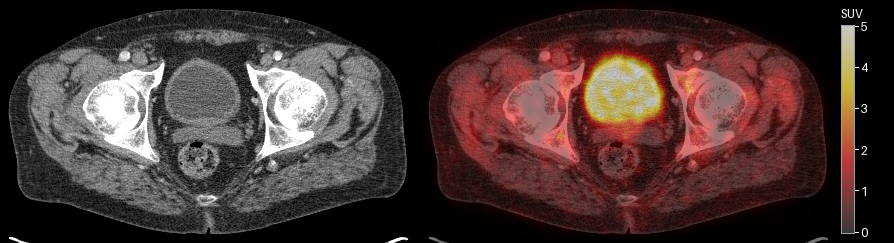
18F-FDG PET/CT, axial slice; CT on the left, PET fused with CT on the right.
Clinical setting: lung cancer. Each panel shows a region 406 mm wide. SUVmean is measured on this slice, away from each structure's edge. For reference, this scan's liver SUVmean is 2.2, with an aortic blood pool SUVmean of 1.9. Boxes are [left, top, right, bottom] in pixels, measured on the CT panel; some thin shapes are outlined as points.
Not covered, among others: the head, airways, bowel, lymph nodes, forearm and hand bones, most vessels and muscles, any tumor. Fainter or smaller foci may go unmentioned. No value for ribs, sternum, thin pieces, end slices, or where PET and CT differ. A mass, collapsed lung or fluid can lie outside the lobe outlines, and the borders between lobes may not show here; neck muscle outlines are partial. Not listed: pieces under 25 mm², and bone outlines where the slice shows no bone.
Pelvis.
Urinary bladder [165, 58, 239, 123]: peak above SUV 5, the top of the scale. Left external iliac or femoral artery: [273, 51, 281, 59]. Right femoral artery: [119, 51, 129, 60]. Left external iliac or femoral vein: [261, 54, 273, 65]. The right external iliac or femoral vein is at [131, 52, 147, 65]. Left gluteus maximus [236, 144, 372, 210]: SUVmean 0.6. Right gluteus maximus, [51, 149, 181, 214], SUVmean 0.7. Left gluteus medius: [339, 92, 373, 146]. The right gluteus medius is at [31, 92, 66, 145], SUVmean 1.3. The left gluteus minimus is at outline 347,81 353,86 352,105 337,133 327,137 325,132 338,111 342,89, SUVmean 1.2. Right gluteus minimus: [56, 107, 78, 136]. Left iliopsoas, [287, 47, 329, 71], SUVmean 1.0. The right iliopsoas is at [79, 54, 118, 74], SUVmean 1.1. The left hip bone around the acetabulum is at [248, 64, 313, 159], SUVmean 1.6. Right hip bone around the acetabulum [104, 63, 163, 160]: SUVmean 1.4. Coccyx or lowest sacrum: [197, 195, 216, 203]. Left femur, [273, 77, 326, 130], SUVmean 0.7. Right femur [83, 79, 140, 135]: SUVmean 0.8.